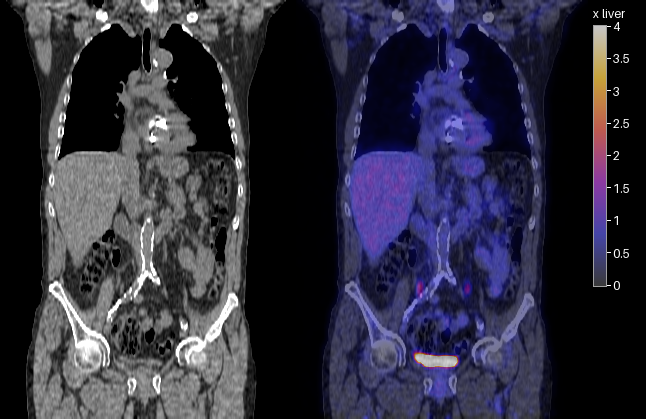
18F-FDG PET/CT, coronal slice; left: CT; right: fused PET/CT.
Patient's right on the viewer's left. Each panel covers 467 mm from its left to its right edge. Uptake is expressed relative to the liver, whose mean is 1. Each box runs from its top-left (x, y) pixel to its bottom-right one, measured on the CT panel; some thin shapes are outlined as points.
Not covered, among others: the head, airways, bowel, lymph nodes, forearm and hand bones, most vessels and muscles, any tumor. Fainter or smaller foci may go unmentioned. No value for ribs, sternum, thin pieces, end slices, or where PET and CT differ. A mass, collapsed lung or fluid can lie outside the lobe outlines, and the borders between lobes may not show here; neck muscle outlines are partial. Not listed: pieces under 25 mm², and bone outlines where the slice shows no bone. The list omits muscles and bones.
The plane lies in the middle of the trunk.
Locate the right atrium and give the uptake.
At (123, 125) to (140, 146); mean uptake 0.7 times the liver's.
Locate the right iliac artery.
Outline (141, 272) (147, 272) (147, 274) (137, 293) (131, 299) (127, 299) (126, 302) (119, 302) (113, 318) (111, 321) (107, 321) (110, 310) (135, 284).
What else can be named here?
Left lower lobe: (192, 141) to (234, 155)
Left iliac artery: (180, 319) to (186, 330)
Right external iliac vein: (104, 322) to (110, 334)
Left atrium: (138, 109) to (168, 143); mean uptake 0.8 times the liver's
Inferior vena cava: (121, 141) to (140, 255); mean uptake 0.7 times the liver's
Myocardium: outline (173, 113) (180, 113) (181, 116) (186, 116) (194, 134) (194, 143) (188, 146) (187, 149) (182, 149) (181, 152) (160, 152) (154, 144) (159, 144) (160, 147) (178, 147) (179, 144) (184, 143) (184, 131) (179, 122) (175, 118) (171, 118); mean uptake 0.7 times the liver's
Right upper lobe: (70, 25) to (140, 102); mean uptake 0.2 times the liver's
Portal and splenic vein: (165, 191) to (167, 196)
Aorta: (141, 206) to (153, 268) and (156, 50) to (171, 65); mean uptake 0.7 times the liver's
Left common iliac artery: (148, 269) to (158, 284)
Liver: (54, 153) to (123, 268); mean uptake on this slice 1.0 times the whole liver's mean
Left external iliac vein: (179, 328) to (186, 340)
Urinary bladder: (120, 356) to (161, 368); peak above 4 times the liver's mean, the top of the scale
Left ventricle: (156, 119) to (184, 146); mean uptake 0.8 times the liver's
Stomach: (157, 156) to (188, 177); mean uptake 0.8 times the liver's
Pulmonary artery: (133, 75) to (165, 96); mean uptake 0.6 times the liver's
Pancreas: (168, 184) to (185, 205); mean uptake 0.8 times the liver's
Right middle lobe: (65, 97) to (122, 130); mean uptake 0.2 times the liver's
Left upper lobe: (160, 25) to (231, 143); mean uptake 0.2 times the liver's
Right lower lobe: (59, 125) to (120, 158); mean uptake 0.3 times the liver's